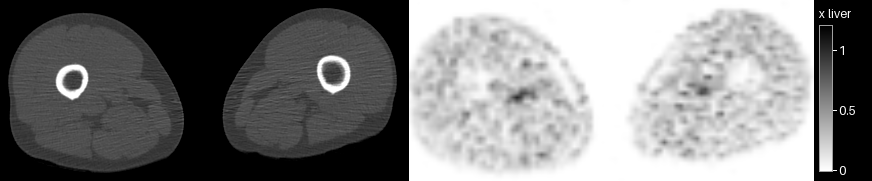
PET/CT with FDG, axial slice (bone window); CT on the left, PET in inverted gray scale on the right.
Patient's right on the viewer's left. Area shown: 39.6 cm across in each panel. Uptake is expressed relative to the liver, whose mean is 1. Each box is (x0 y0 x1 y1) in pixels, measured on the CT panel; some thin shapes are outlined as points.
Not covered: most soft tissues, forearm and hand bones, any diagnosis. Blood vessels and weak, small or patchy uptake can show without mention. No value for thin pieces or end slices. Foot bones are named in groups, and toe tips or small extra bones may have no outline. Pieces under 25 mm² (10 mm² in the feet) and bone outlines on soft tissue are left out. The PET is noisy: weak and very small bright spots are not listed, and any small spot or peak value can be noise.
Thigh level.
Structures:
- Left femur: (316 54 351 94); mean uptake 0.1 times the liver's
- Right femur: (55 63 88 100); mean uptake 0.1 times the liver's